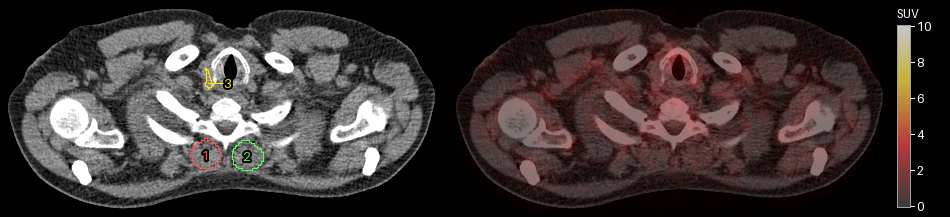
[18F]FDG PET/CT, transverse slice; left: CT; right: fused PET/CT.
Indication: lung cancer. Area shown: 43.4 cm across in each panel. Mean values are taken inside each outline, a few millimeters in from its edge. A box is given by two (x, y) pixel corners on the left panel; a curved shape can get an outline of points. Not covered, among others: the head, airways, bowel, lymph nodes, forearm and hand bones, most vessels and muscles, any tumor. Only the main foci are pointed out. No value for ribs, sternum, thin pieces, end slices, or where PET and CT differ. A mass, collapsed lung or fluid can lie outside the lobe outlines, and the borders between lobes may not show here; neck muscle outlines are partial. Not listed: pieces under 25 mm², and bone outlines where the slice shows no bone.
Lower neck and top of the chest.
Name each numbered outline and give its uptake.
1: right paraspinal muscles, mean SUV 0.7
2: left paraspinal muscles, mean SUV 0.9
3: right lobe of the thyroid
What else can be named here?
Left clavicle: (265, 52)-(293, 73); mean SUV 0.9
Right clavicle: (165, 45)-(198, 71); mean SUV 0.7
Left humerus: (373, 100)-(388, 119)
Right humerus: (49, 97)-(92, 141); mean SUV 0.5
Left scapula: (331, 101)-(386, 141) and (363, 146)-(379, 174); mean SUV 0.9
Right scapula: (74, 118)-(123, 147) and (71, 160)-(90, 184); mean SUV 0.9
Vertebrae (parts of two levels): (212, 98)-(240, 116) and outline (238, 114) (242, 120) (257, 125) (260, 134) (242, 134) (224, 147) (218, 137) (190, 130) (195, 121) (211, 121) (218, 133) (227, 137) (238, 127) (239, 121) (232, 119) and (212, 115)-(218, 119); mean SUV 1.7
Right ribs: outline (158, 92) (171, 95) (184, 109) (198, 112) (198, 117) (191, 122) (182, 119) (162, 104) (158, 99) and outline (150, 120) (155, 121) (159, 126) (173, 134) (188, 137) (189, 140) (181, 143) (167, 141) (153, 130)
Left ribs: (250, 103)-(289, 124) and (278, 137)-(291, 144)